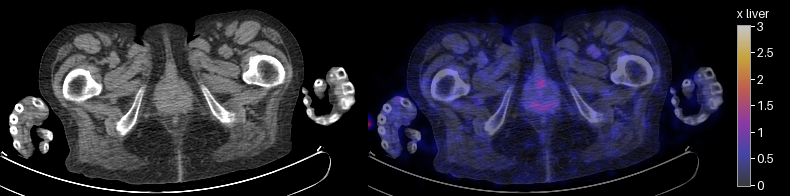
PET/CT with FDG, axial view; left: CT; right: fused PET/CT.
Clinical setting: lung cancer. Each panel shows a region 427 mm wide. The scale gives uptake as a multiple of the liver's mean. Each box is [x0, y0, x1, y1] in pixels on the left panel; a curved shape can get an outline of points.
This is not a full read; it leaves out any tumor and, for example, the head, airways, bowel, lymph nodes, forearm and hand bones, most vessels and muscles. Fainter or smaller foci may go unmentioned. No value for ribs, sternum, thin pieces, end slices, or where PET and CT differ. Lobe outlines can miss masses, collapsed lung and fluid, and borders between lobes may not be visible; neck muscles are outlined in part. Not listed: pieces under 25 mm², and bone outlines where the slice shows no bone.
Pelvis.
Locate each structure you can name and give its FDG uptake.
| Structure | Location | Uptake |
|---|---|---|
| left gluteus maximus | [214, 95, 280, 162] | mean uptake 0.3 times the liver's |
| right gluteus maximus | [73, 111, 141, 169] | mean uptake 0.2 times the liver's |
| left iliopsoas | [242, 56, 249, 64] | - |
| right iliopsoas | [91, 69, 96, 75] | - |
| left inferior pubic (ischiopubic) ramus and ischium | outline 201,85 226,111 233,114 234,120 231,123 224,123 213,114 201,90 | - |
| right inferior pubic (ischiopubic) ramus and ischium | outline 141,88 143,93 134,124 122,135 117,131 116,123 131,108 | mean uptake 0.3 times the liver's |
| left femur | [244, 55, 285, 87] | mean uptake 0.3 times the liver's |
| right femur | [62, 69, 100, 101] | mean uptake 0.3 times the liver's |